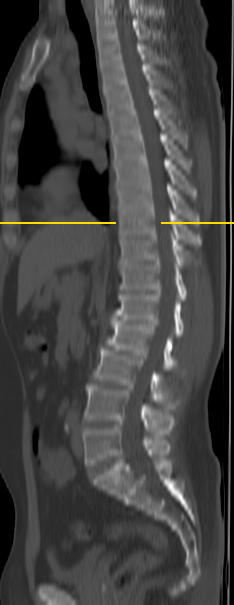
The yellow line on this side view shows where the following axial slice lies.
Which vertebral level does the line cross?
Level: T10.
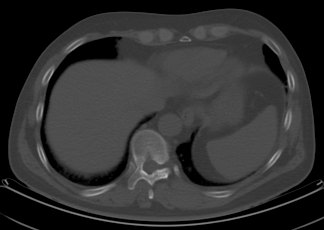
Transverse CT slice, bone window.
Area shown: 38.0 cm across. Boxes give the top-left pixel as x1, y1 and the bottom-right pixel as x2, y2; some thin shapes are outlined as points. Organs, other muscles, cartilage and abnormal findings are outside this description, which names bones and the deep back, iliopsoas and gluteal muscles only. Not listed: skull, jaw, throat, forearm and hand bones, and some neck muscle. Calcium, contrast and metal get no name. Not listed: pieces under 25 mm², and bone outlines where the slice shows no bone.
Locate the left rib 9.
At x1=265 y1=149 x2=281 y2=170.
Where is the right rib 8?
At x1=36 y1=103 x2=42 y2=120.
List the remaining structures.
Right paraspinal muscles: x1=109 y1=182 x2=146 y2=203
Right rib 9: x1=37 y1=144 x2=47 y2=169
Part of T9: x1=149 y1=190 x2=152 y2=197
Right rib 10: x1=82 y1=183 x2=115 y2=196 and x1=128 y1=162 x2=134 y2=173
Sternum: x1=182 y1=37 x2=188 y2=40
Left rib 10: x1=204 y1=191 x2=232 y2=197
Right rib 6: x1=65 y1=38 x2=83 y2=52
Left rib 7: x1=287 y1=71 x2=294 y2=90
Left rib 8: x1=284 y1=110 x2=291 y2=129
Left rib 6: x1=266 y1=39 x2=280 y2=54
Left paraspinal muscles: x1=156 y1=182 x2=202 y2=206
Right rib 7: x1=42 y1=66 x2=53 y2=84
T10: x1=128 y1=130 x2=169 y2=189